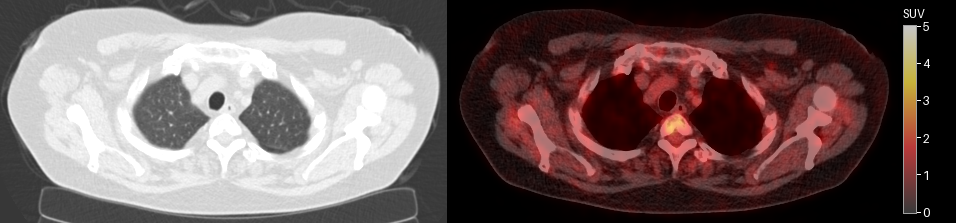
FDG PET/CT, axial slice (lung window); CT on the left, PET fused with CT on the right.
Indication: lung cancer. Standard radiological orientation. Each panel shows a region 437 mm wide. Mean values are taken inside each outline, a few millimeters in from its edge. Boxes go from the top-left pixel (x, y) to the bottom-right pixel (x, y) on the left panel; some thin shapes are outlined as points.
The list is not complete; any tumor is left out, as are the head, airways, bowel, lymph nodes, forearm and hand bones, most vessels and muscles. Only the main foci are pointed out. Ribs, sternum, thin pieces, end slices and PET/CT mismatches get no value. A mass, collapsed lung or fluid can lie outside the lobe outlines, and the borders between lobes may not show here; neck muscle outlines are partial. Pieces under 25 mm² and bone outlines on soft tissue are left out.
The slice passes through the thoracic inlet.
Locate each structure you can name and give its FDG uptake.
Anatomy and uptake:
- Left lower lobe: (269, 151) to (285, 153)
- Left upper lobe: (238, 78) to (310, 151); SUVmean about 0.5
- Right upper lobe: (132, 74) to (208, 148); SUVmean about 0.6
- Left deep back muscles: (231, 155) to (260, 178); SUVmean about 1.1
- Right deep back muscles: (186, 151) to (219, 176); SUVmean about 0.9
- Left clavicle: (240, 63) to (252, 76)
- Right clavicle: (189, 60) to (198, 69)
- Left humerus: (360, 85) to (387, 115); SUVmean about 0.9
- Left scapula: outline (358, 106) (379, 115) (380, 120) (363, 129) (371, 144) (362, 165) (356, 168) (357, 144) (354, 139) (330, 146) (346, 134) (342, 127) (355, 118); SUVmean about 1.1
- Right scapula: outline (76, 103) (81, 105) (104, 145) (118, 148) (136, 165) (105, 149) (97, 155) (96, 169) (89, 168) (81, 128) (66, 113); SUVmean about 1.0
- Sternum: (192, 42) to (249, 63)
- Vertebrae (parts of two levels): (209, 114) to (240, 136) and outline (209, 140) (214, 140) (223, 148) (227, 148) (234, 142) (244, 143) (230, 155) (224, 174) (221, 171) (223, 169) (220, 157) (213, 148) (209, 147) and (235, 140) to (244, 142) and (245, 151) to (254, 161); SUVmean about 2.3
- Right ribs: (163, 46) to (184, 74) and (128, 72) to (147, 101) and (118, 111) to (130, 126) and outline (123, 129) (134, 139) (151, 148) (160, 151) (188, 151) (179, 158) (157, 158) (132, 144)
- Left ribs: (255, 51) to (276, 77) and (291, 78) to (313, 107) and (314, 114) to (324, 130) and (300, 131) to (324, 156) and (250, 144) to (273, 159)